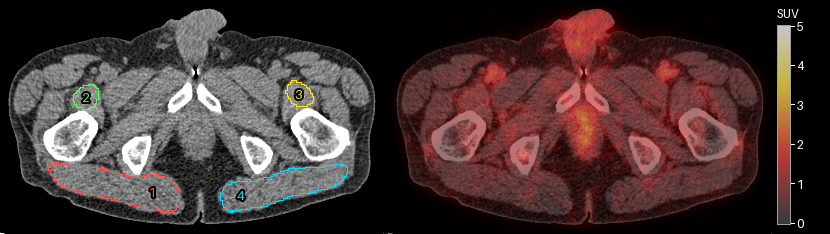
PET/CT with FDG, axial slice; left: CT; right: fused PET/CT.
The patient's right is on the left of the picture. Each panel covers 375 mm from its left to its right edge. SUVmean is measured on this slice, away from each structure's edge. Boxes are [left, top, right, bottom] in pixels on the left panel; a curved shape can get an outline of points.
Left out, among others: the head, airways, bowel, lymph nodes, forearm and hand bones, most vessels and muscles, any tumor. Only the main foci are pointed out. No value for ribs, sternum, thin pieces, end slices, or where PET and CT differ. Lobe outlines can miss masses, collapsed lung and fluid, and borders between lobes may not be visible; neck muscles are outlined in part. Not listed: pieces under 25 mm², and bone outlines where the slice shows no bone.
Pelvis.
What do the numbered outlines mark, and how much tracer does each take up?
1: right gluteus maximus, SUVmean 0.6
2: right iliopsoas, SUVmean 1.0
3: left iliopsoas, SUVmean 0.8
4: left gluteus maximus, SUVmean 0.6
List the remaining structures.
Left ischium: [240, 136, 272, 173]; SUVmean 1.0
Left pubic bone: [197, 82, 221, 115]; SUVmean 1.3
Right ischium: [122, 136, 150, 173]; SUVmean 1.1
Right pubic bone: [168, 82, 192, 112]; SUVmean 1.4
Left femur: [291, 108, 349, 160]; SUVmean 0.7
Right femur: [43, 110, 97, 161]; SUVmean 0.8